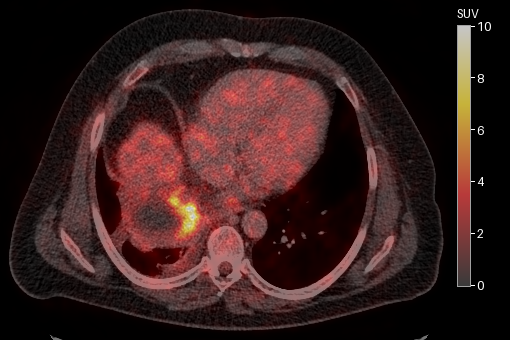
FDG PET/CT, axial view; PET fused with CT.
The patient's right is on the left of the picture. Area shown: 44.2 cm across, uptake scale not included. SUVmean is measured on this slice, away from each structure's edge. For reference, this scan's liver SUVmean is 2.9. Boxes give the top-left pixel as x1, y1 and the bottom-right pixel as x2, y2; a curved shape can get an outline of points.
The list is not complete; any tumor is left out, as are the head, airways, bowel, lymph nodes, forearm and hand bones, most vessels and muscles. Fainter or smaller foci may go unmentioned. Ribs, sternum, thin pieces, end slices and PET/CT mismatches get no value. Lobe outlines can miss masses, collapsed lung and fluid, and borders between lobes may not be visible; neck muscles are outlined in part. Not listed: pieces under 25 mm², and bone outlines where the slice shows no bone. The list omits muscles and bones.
Thoracic level.
Outlined structures:
- Left lower lobe: x1=252 y1=163 x2=368 y2=288; SUVmean 0.6, well below the liver
- Right lower lobe: x1=126 y1=256 x2=154 y2=274
- Right middle lobe: x1=97 y1=169 x2=121 y2=230
- Left upper lobe: x1=311 y1=91 x2=367 y2=173; SUVmean 0.2, well below the liver
- Myocardium: outline 295,80 310,80 322,89 328,105 327,130 308,167 290,184 272,187 269,180 285,171 301,155 314,133 320,113 317,94 311,88 301,87 283,99 270,125 254,142 248,164 241,155 241,136 267,100; SUVmean 1.8, below the liver
- Left atrium: x1=221 y1=168 x2=266 y2=201
- Right atrium: x1=183 y1=123 x2=236 y2=181; SUVmean 2.1, below the liver
- Left ventricle: x1=249 y1=88 x2=319 y2=181; SUVmean 2.2, below the liver
- Right ventricle: x1=200 y1=69 x2=296 y2=139; SUVmean 2.0, below the liver
- Aorta: x1=241 y1=211 x2=266 y2=238; SUVmean 1.6, below the liver
- Inferior vena cava: x1=206 y1=172 x2=231 y2=184
There is a focus of increased uptake in the chest, right of the midline (peak above SUV 10, the top of the scale), at x1=167 y1=187 x2=202 y2=238.